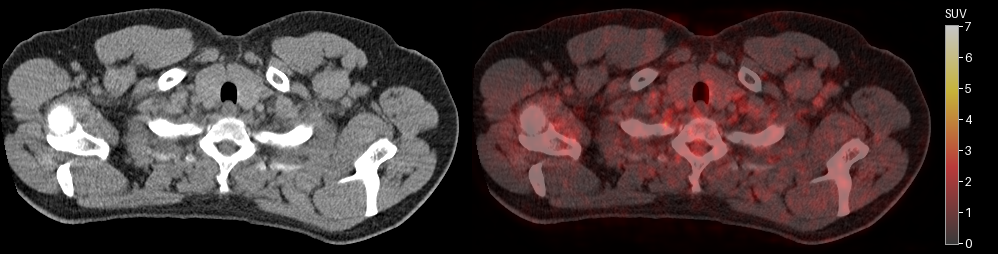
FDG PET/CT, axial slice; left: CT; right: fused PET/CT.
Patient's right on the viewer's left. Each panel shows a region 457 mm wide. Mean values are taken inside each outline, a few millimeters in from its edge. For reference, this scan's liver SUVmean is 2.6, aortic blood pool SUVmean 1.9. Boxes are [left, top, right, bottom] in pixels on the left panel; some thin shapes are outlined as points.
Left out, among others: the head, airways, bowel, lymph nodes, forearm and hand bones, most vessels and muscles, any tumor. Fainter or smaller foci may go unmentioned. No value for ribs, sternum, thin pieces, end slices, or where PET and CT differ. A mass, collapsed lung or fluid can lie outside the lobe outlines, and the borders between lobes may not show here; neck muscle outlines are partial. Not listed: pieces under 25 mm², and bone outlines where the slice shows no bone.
Level of the thoracic inlet.
Left lobe of the thyroid, [229, 73, 259, 108], mean SUV 1.4, below the liver. The right lobe of the thyroid is at [197, 73, 228, 108], mean SUV 1.0, well below the liver. The left paraspinal muscles are at [231, 162, 263, 192], mean SUV 0.8. Right paraspinal muscles [186, 156, 217, 188]: mean SUV 0.9. Left clavicle, [266, 66, 288, 90], mean SUV 0.6. The right clavicle is at [159, 68, 186, 89], mean SUV 0.6. Right humerus: [48, 105, 74, 133]. The left scapula is at outline 382,139 393,144 396,151 377,168 376,212 365,215 364,186 358,181 342,181 356,173 356,160, mean SUV 1.3. The right scapula is at outline 75,118 87,134 104,141 107,154 104,158 95,154 83,155 72,161 73,194 69,196 58,181 57,171 71,157 68,152 51,145 47,133 49,129 57,134 67,132, mean SUV 1.1. Vertebrae (parts of three levels) [218, 118, 243, 126] and outline 214,125 243,128 248,140 256,147 253,154 240,158 230,168 225,178 227,191 220,189 220,164 200,146 201,139 and [188, 155, 193, 160] and [257, 162, 263, 167]: mean SUV 1.4. Right rib at [149, 121, 203, 135]. The left rib is at [252, 127, 311, 146].